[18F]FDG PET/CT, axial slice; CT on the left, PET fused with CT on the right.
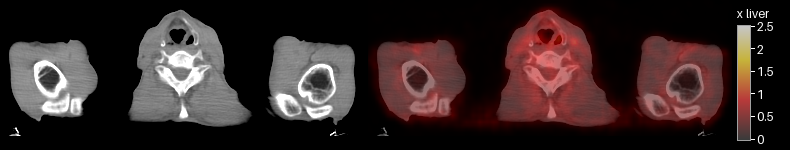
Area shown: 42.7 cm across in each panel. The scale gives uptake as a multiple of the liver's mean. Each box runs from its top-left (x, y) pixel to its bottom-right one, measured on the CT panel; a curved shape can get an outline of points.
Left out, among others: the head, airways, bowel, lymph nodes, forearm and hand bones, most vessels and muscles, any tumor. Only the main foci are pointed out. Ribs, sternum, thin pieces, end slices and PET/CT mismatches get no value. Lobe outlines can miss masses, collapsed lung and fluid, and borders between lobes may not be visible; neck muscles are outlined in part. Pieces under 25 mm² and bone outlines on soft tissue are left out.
Level of the lower cervical spine.
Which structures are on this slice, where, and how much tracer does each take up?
Left paraspinal muscles (part) (189, 88) to (207, 111): about 0.5 x liver. Right paraspinal muscles (part) (153, 84) to (174, 109): about 0.6 x liver. Left clavicle, (277, 94) to (300, 114), about 0.3 x liver. Right clavicle: (71, 99) to (79, 110). Left humerus, (298, 63) to (335, 104), about 0.2 x liver. The right humerus is at (34, 60) to (65, 98), about 0.2 x liver. The left scapula is at (303, 99) to (331, 116), about 0.4 x liver. The right scapula is at (43, 91) to (69, 111), about 0.4 x liver. Vertebrae (parts of three levels) (159, 51) to (202, 66) and (155, 65) to (209, 95) and (180, 106) to (186, 117): about 0.7 x liver.